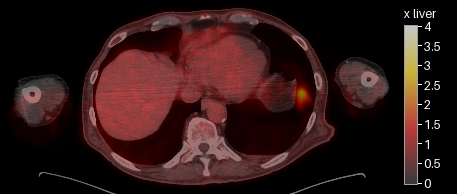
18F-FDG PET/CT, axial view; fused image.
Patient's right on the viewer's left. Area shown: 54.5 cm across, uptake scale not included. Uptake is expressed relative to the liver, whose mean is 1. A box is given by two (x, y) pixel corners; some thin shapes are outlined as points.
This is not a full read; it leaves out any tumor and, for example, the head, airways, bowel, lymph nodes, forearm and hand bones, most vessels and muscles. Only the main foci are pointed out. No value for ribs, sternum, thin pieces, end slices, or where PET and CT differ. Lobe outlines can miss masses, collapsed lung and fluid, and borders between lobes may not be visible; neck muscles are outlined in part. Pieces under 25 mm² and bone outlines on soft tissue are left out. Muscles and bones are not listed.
Level of the lung bases and upper abdomen.
Outlined structures:
- Liver: (96, 51)-(176, 139); mean uptake on this slice 1.0 times the whole liver's mean
- Left lower lobe: (225, 59)-(315, 155); mean uptake 0.3 times the liver's outside the focus
- Right lower lobe: outline (174, 100) (185, 104) (194, 104) (198, 101) (199, 108) (184, 119) (179, 147) (170, 159) (164, 162) (141, 164) (126, 159) (110, 147) (98, 128) (96, 119) (109, 137) (125, 142) (145, 139) (159, 130) and (98, 60)-(109, 76) and (94, 78)-(97, 94); mean uptake 0.4 times the liver's
- Right middle lobe: (106, 29)-(182, 63); mean uptake 0.3 times the liver's
- Left upper lobe: (253, 25)-(305, 71); mean uptake 0.1 times the liver's
- Myocardium: (218, 46)-(266, 99); mean uptake 0.9 times the liver's
- Right atrium: (183, 72)-(200, 86)
- Left ventricle: (234, 54)-(261, 85)
- Right ventricle: (190, 36)-(253, 83); mean uptake 0.9 times the liver's
- Aorta: (207, 103)-(227, 121); mean uptake 0.9 times the liver's
- Inferior vena cava: (181, 88)-(199, 103); mean uptake 0.8 times the liver's
A focus of increased uptake lies in the left lower lobe, at (296, 87)-(309, 104); peak uptake 2.8 times the liver's mean.